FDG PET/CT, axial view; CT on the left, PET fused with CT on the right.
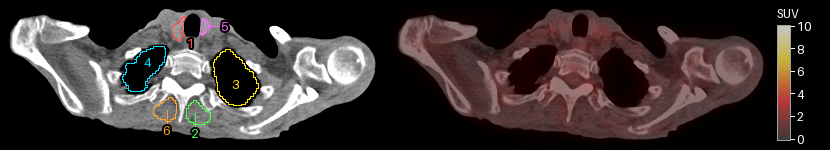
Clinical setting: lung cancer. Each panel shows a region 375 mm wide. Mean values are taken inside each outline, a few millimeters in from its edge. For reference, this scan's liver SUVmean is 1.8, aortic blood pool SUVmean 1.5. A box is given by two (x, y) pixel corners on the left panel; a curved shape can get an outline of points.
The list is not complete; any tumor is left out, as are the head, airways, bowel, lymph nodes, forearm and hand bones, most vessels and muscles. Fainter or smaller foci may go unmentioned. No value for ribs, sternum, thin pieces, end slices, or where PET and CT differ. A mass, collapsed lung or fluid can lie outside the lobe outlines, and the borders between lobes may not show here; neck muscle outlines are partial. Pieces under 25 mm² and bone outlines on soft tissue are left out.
Lower neck and top of the chest.
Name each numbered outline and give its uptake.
1: right thyroid lobe
2: left deep back muscles, SUVmean about 0.9
3: left upper lobe, SUVmean about 0.3, well below the liver
4: right upper lobe
5: left thyroid lobe
6: right deep back muscles, SUVmean about 1.0
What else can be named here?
Left clavicle: (270, 25)-(290, 44)
Right clavicle: (41, 19)-(89, 41); SUVmean about 0.9
Left humerus: (326, 46)-(365, 84); SUVmean about 0.8
Left scapula: outline (304, 46) (315, 48) (314, 60) (324, 65) (330, 83) (307, 77) (305, 83) (318, 94) (315, 99) (294, 107) (255, 133) (245, 131) (250, 124) (266, 119) (285, 105) (283, 97) (292, 91) (297, 54); SUVmean about 1.0
Right scapula: outline (36, 19) (41, 21) (41, 30) (35, 35) (36, 47) (81, 102) (83, 108) (80, 111) (67, 106) (57, 80) (48, 70) (14, 48) (13, 33) (18, 22) and outline (91, 63) (102, 70) (107, 82) (109, 106) (106, 112) (103, 111) (104, 94) (97, 83) (99, 79); SUVmean about 0.9
Vertebrae (parts of three levels): (173, 49)-(204, 62) and (171, 60)-(201, 78) and (153, 80)-(173, 104) and outline (174, 82) (182, 89) (190, 88) (197, 83) (204, 86) (199, 93) (187, 99) (179, 121) (179, 100) (166, 87) (173, 85) and (200, 94)-(213, 108)
Right ribs: (126, 48)-(141, 58) and (108, 72)-(121, 82) and (116, 91)-(152, 104)
Left ribs: (246, 62)-(259, 73) and (203, 63)-(208, 71) and (260, 86)-(272, 98) and (210, 91)-(225, 105) and (237, 106)-(261, 115)